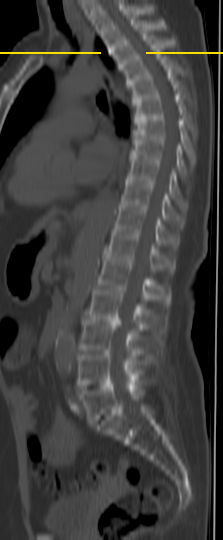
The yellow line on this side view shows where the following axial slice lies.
The line runs through the body of T3.
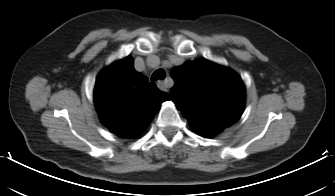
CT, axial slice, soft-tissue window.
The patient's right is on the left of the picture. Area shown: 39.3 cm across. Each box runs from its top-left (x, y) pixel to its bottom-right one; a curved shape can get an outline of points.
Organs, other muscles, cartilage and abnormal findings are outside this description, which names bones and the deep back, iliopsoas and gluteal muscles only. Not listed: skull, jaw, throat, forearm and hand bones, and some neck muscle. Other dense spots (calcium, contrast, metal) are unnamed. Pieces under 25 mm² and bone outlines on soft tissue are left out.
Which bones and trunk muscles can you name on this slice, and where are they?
| Structure | Location |
|---|---|
| T3 vertebra | (156, 104) to (181, 126) and (163, 141) to (171, 146) |
| part of T4 | (142, 132) to (165, 149) and (171, 132) to (197, 146) |
| left 1st rib | (203, 49) to (226, 64) |
| left 2nd rib | (242, 73) to (250, 87) |
| left 3rd rib | (241, 107) to (249, 122) |
| left 4th rib | (181, 123) to (219, 145) |
| right 1st rib | (106, 46) to (130, 64) |
| right 2nd rib | (86, 77) to (92, 101) |
| right 3rd rib | (99, 129) to (114, 140) |
| right 4th rib | (133, 127) to (154, 148) |
| sternum | (147, 32) to (158, 43) and (173, 35) to (181, 44) |
| left clavicle | (177, 40) to (196, 54) |
| right clavicle | (136, 37) to (152, 52) |
| left scapula | outline (270, 112) (281, 116) (273, 119) (264, 133) (248, 145) (246, 155) (243, 157) (230, 153) (223, 155) (225, 147) (239, 147) (257, 136) (265, 127) |
| right scapula | outline (62, 109) (67, 111) (71, 126) (78, 135) (97, 147) (109, 147) (112, 154) (106, 152) (96, 156) (91, 154) (89, 146) (73, 133) (68, 121) (63, 116) (55, 115) (56, 110) |
| left deep back muscles | (173, 143) to (196, 159) |
| right deep back muscles | (141, 145) to (165, 162) |